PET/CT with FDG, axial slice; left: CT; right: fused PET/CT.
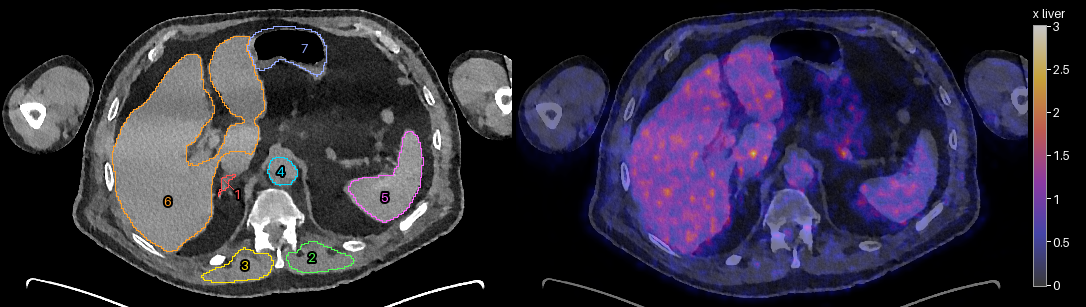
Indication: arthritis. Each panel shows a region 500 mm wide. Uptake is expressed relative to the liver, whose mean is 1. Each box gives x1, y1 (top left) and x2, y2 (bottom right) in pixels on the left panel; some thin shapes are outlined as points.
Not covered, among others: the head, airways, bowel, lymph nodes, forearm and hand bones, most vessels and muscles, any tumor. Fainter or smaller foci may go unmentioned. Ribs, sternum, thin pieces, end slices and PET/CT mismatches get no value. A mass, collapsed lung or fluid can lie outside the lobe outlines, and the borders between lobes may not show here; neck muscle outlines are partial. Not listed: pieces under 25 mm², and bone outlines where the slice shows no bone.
Abdominal level.
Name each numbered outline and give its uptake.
1: right adrenal gland
2: left deep back muscles, mean uptake 0.3 times the liver's
3: right deep back muscles, mean uptake 0.3 times the liver's
4: aorta, mean uptake 0.8 times the liver's
5: spleen, mean uptake 0.8 times the liver's
6: liver, mean uptake on this slice 1.0 times the whole liver's mean
7: stomach, mean uptake 0.1 times the liver's
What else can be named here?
Inferior vena cava: x1=221 y1=152 x2=249 y2=173; mean uptake 0.9 times the liver's
Portal and splenic vein: x1=192 y1=135 x2=218 y2=164 and x1=375 y1=155 x2=384 y2=162
Left humerus: x1=496 y1=86 x2=511 y2=113; mean uptake 0.2 times the liver's
Right humerus: x1=20 y1=102 x2=45 y2=128; mean uptake 0.2 times the liver's
Vertebrae (parts of two levels): x1=248 y1=189 x2=299 y2=249 and x1=258 y1=240 x2=273 y2=249 and x1=275 y1=249 x2=283 y2=268; mean uptake 0.3 times the liver's
Right ribs: x1=107 y1=98 x2=117 y2=120 and x1=104 y1=163 x2=113 y2=189 and x1=134 y1=235 x2=162 y2=255 and x1=211 y1=255 x2=225 y2=265
Left ribs: x1=423 y1=87 x2=434 y2=105 and x1=434 y1=130 x2=440 y2=149 and x1=400 y1=203 x2=425 y2=229 and x1=299 y1=215 x2=304 y2=223 and x1=343 y1=241 x2=364 y2=251